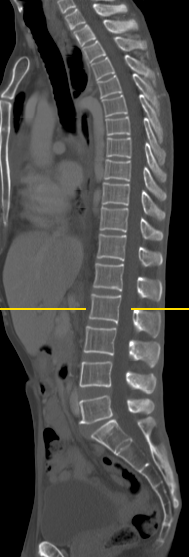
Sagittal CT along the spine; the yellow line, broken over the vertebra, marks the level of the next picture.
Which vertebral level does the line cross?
Level: L2.
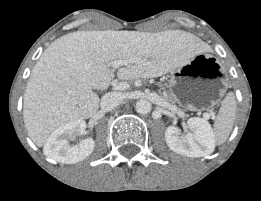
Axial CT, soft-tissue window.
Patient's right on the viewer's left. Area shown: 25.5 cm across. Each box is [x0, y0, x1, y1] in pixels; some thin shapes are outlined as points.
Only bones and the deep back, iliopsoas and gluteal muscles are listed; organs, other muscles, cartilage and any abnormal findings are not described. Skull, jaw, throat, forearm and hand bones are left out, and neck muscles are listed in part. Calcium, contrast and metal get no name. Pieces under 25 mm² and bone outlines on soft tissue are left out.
L2 vertebra at [91, 115, 166, 166]. Left 8th rib at [215, 46, 225, 55]. Left 9th rib at [231, 67, 236, 75]. Left 10th rib: [237, 90, 240, 100]. The left 11th rib is at [231, 127, 236, 139]. Right 8th rib: [32, 47, 42, 59]. Right 9th rib: [23, 69, 28, 77]. The right 10th rib is at [18, 98, 20, 109]. The right 11th rib is at [27, 138, 36, 149]. Left deep back muscles at [134, 163, 200, 188]. The right deep back muscles are at [64, 166, 126, 189]. Left psoas at [151, 121, 166, 151]. Right psoas at [95, 123, 106, 154].